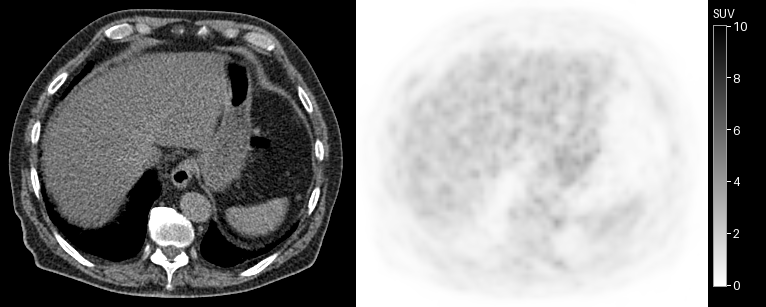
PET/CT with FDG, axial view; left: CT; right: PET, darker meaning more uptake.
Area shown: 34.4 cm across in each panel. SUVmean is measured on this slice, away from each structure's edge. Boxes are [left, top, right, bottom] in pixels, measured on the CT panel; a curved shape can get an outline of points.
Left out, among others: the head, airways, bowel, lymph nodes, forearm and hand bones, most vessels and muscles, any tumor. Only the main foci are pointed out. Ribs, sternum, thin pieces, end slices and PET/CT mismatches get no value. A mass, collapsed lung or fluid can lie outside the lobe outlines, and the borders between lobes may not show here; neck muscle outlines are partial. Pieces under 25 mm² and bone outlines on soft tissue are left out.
Level of the lung bases and upper abdomen.
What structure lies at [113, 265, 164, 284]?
Right paraspinal muscles, mean SUV 0.9.
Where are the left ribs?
At [298, 86, 311, 110] and [316, 140, 323, 159] and [310, 188, 318, 211] and [242, 254, 277, 275].
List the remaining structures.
Liver: [42, 51, 224, 227]; mean SUV 1.8
Aorta: [179, 191, 211, 221]; mean SUV 1.7, similar to the liver
Lower lobe of the left lung: [201, 223, 274, 265]; mean SUV 0.7, well below the liver
IVC: [138, 146, 158, 167]; mean SUV 1.3, below the liver
Right ribs: [48, 72, 67, 91] and [31, 122, 40, 141] and [31, 168, 38, 196] and [55, 233, 92, 265]
Stomach with its contents: [196, 55, 252, 191]; mean SUV 2.0, similar to the liver
Left paraspinal muscles: [175, 268, 226, 287]; mean SUV 0.8
Vertebrae (parts of two levels): [152, 210, 187, 233] and [153, 248, 164, 259] and [175, 251, 186, 261] and [152, 257, 186, 287]
Spleen: [225, 197, 289, 236]; mean SUV 1.6, similar to the liver
Lower lobe of the right lung: outline 152,174 157,183 157,195 147,209 143,242 129,258 112,261 84,252 50,218 48,209 64,225 81,233 107,233 125,221 132,210 135,192; mean SUV 0.5, well below the liver
Middle lobe of the right lung: [81, 63, 90, 75]